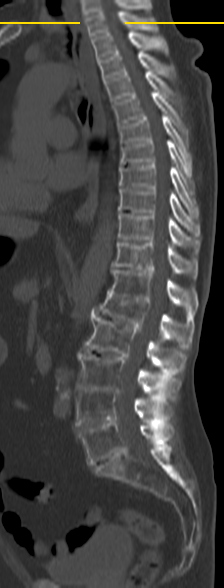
The yellow line on this side view shows where the following axial slice lies.
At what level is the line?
The line crosses the T1 vertebral body.
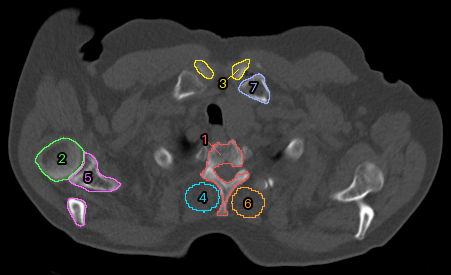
CT, axial slice, bone window.
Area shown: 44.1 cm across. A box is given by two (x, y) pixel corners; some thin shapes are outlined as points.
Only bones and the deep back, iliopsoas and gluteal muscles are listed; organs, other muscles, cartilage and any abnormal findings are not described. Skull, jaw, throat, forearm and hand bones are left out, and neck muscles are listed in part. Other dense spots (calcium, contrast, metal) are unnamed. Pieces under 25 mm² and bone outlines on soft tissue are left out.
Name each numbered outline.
1: T1 vertebra
2: right humerus
3: sternum
4: right deep back muscles
5: right scapula
6: left deep back muscles
7: left clavicle
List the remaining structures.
Part of T2: (256, 179)-(267, 189)
Left 1st rib: (285, 139)-(302, 158)
Left 2nd rib: (266, 178)-(274, 185)
Right 1st rib: (155, 148)-(173, 167) and (195, 148)-(206, 159)
Right clavicle: (172, 69)-(204, 99)
Left scapula: (331, 161)-(384, 239)